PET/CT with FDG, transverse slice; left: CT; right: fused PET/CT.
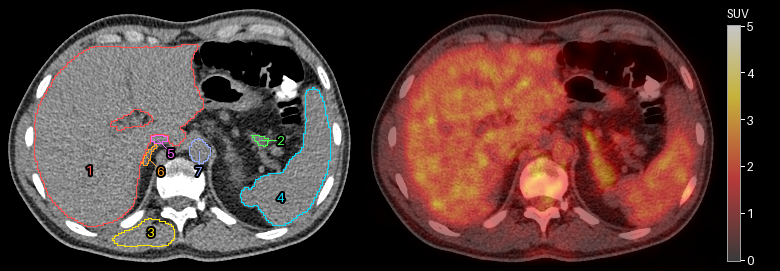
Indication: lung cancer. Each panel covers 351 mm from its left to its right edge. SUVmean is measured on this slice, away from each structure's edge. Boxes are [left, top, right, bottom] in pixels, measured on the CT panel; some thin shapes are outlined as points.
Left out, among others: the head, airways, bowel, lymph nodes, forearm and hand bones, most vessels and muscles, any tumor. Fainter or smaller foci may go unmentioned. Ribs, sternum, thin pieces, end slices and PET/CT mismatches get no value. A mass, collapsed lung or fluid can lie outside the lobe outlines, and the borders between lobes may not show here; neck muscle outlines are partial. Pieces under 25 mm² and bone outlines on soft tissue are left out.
Abdomen.
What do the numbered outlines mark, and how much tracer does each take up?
1: liver, SUVmean 2.2
2: pancreas
3: right deep back muscles, SUVmean 0.8
4: spleen, SUVmean 1.9
5: inferior vena cava
6: right adrenal gland
7: aorta, SUVmean 2.0
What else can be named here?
Left adrenal gland: [223, 138, 233, 158]
Left kidney: [229, 169, 240, 183]
Stomach: [197, 73, 259, 111]; SUVmean 0.5
Portal and splenic vein: [117, 116, 140, 129]
Left deep back muscles: [186, 218, 250, 248]; SUVmean 0.7
Vertebra: [157, 167, 203, 198] and [161, 209, 196, 232]; SUVmean 1.9
Right ribs: [37, 75, 50, 95] and [26, 127, 31, 145] and [32, 173, 43, 195] and [121, 210, 143, 226] and [66, 221, 93, 235]
Left ribs: [317, 67, 328, 88] and [334, 122, 339, 143] and [318, 176, 333, 203] and [211, 207, 234, 223] and [257, 229, 287, 238]